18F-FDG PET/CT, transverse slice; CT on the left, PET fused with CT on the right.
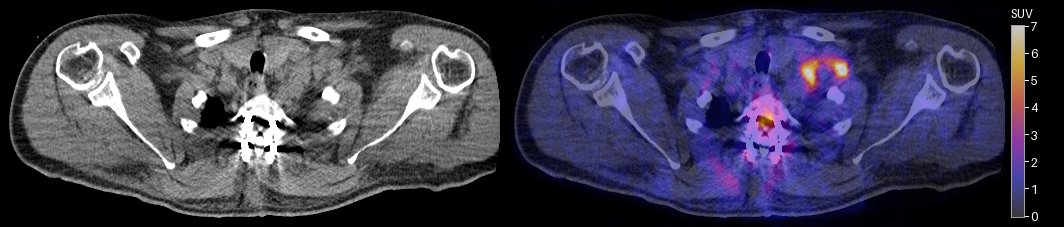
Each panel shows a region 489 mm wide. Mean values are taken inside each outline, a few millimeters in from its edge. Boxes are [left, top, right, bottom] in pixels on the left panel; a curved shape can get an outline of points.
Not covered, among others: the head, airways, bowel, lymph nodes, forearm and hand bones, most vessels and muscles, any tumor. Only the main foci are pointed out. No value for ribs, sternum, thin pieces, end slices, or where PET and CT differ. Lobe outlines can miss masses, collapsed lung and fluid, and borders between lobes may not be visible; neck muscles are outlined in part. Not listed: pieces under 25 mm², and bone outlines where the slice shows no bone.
Lower neck and top of the chest.
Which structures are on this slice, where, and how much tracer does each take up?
Upper lobe of the right lung: [203, 100, 225, 125]. Left lobe of the thyroid [261, 39, 287, 71]: mean SUV 1.2. Right lobe of the thyroid [232, 43, 256, 67]: mean SUV 1.2. Left paraspinal muscles, [267, 163, 297, 188], mean SUV 1.5. The right paraspinal muscles are at [213, 151, 262, 196], mean SUV 1.0 outside the foci. Left clavicle at [297, 27, 329, 40]. Right clavicle, [195, 30, 230, 46], mean SUV 0.7. Left humerus [431, 46, 474, 93]: mean SUV 0.5. Right humerus, [56, 43, 104, 91], mean SUV 0.6. Left scapula outline 422,75 426,75 440,92 434,105 427,110 412,112 381,141 362,150 351,163 349,158 358,150 395,125: mean SUV 1.1. Right scapula outline 108,72 120,85 132,123 172,163 171,167 168,168 159,155 109,107 98,107 91,101 88,92 and [122, 43, 138, 64]: mean SUV 0.8. The vertebrae (parts of two levels) are at [248, 95, 278, 111] and [244, 102, 276, 132]. The right ribs are at [192, 91, 206, 107] and [181, 119, 196, 132]. Left ribs: [323, 88, 337, 102] and [329, 120, 345, 135].
Focal uptake in the chest, left of the midline, at [294, 55, 344, 92]: peak above the display maximum of SUV 7. There is a focus of increased uptake in the lower neck or upper chest, near the midline, next to the spine (SUV up to 5.7 here), at [250, 113, 269, 140]. Focal uptake in the lower neck or upper chest, near the midline, next to the left paraspinal muscles, at [266, 155, 276, 165]: SUV up to 3.1 here. A focus of increased uptake lies in the right paraspinal muscles, at [219, 175, 232, 185]; SUV up to 3.0 here. There is a focus of increased uptake in the lower neck or upper chest, near the midline, next to the spine (SUV up to 2.9 here), at [274, 111, 278, 119]. A focus of increased uptake lies in the lower neck or upper chest, near the midline, next to the spine, at [248, 93, 254, 100]; SUV up to 2.8 here. Uptake next to a vertebra can come from degenerative change or muscle, though infection, inflammation or a tumor can look alike.